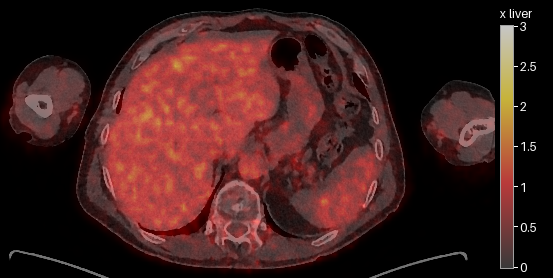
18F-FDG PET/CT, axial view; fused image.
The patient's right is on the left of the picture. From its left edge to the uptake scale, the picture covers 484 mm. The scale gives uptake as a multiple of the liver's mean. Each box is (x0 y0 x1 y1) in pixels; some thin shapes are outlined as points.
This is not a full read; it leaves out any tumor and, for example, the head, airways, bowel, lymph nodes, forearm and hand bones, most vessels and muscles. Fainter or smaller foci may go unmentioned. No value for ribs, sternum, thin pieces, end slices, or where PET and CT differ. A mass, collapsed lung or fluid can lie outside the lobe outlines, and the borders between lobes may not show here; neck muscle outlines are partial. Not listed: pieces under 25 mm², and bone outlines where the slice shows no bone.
Lower chest and upper abdomen.
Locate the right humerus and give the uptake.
At (24 94 52 118); mean uptake 0.2 times the liver's.
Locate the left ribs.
At (358 69 368 85) and (372 107 377 123) and (375 140 382 160) and (363 181 376 208) and (311 230 336 245).
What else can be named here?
Aorta: (238 152 266 177); mean uptake 1.0 times the liver's
Stomach: (267 36 323 158); mean uptake 0.4 times the liver's
Left humerus: (460 116 494 147); mean uptake 0.4 times the liver's
Left deep back muscles: (241 241 306 260); mean uptake 0.3 times the liver's
Left lower lobe: (265 212 283 233)
Pancreas: (302 151 312 170)
Right lower lobe: outline 207,205 209,206 208,216 197,230 189,233 162,233 177,231 191,225
Spleen: (293 146 373 227); mean uptake 0.8 times the liver's
Inferior vena cava: (210 142 224 158)
Left upper lobe: (354 76 366 91)
Liver: (107 29 278 230); mean uptake on this slice 1.0 times the whole liver's mean
Right ribs: (132 60 138 68) and (112 92 119 109) and (101 124 108 145) and (103 167 114 197) and (206 221 212 231) and (141 230 165 243)
Right deep back muscles: (175 238 231 257); mean uptake 0.3 times the liver's
Vertebra: (212 182 263 250); mean uptake 0.5 times the liver's